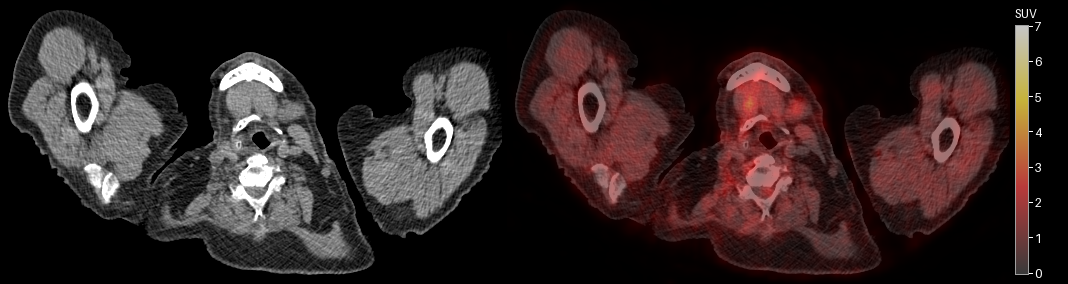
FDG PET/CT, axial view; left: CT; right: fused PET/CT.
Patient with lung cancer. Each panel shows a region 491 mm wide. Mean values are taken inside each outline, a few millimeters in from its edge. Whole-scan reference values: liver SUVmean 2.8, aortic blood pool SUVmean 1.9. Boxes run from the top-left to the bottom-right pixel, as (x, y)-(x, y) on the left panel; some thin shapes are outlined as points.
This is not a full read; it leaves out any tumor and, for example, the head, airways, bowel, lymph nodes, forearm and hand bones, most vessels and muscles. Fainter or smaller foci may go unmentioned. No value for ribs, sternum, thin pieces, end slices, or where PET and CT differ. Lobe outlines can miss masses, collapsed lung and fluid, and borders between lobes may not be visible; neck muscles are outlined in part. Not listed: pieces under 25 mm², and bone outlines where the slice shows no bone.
Level of the middle cervical spine.
On this slice:
- Left paraspinal muscles (part): (268, 199)-(291, 226); mean SUV 1.0
- Right paraspinal muscles (part): (217, 202)-(247, 226); mean SUV 1.2
- Right clavicle: (102, 173)-(119, 200)
- Left humerus: (425, 117)-(452, 163); mean SUV 0.7
- Right humerus: (72, 81)-(97, 132); mean SUV 0.7
- Right scapula: (84, 163)-(104, 188)
- Cervical vertebrae (parts of two levels): (242, 158)-(279, 183) and (257, 172)-(270, 185) and (239, 175)-(253, 185) and outline (277, 176) (284, 179) (279, 186) (281, 188) (279, 191) (271, 190) (261, 207) (262, 215) (259, 214) (254, 220) (255, 209) (248, 199) (232, 197) (229, 188) (231, 184) (241, 186) (251, 198) (259, 199) (266, 194) (272, 179); mean SUV 1.2